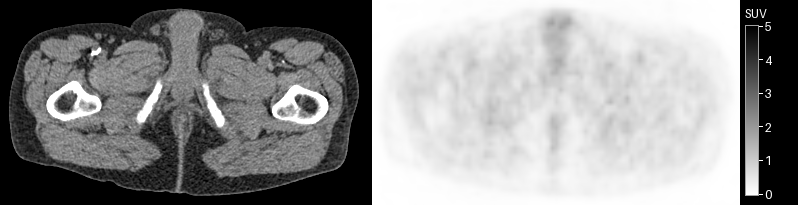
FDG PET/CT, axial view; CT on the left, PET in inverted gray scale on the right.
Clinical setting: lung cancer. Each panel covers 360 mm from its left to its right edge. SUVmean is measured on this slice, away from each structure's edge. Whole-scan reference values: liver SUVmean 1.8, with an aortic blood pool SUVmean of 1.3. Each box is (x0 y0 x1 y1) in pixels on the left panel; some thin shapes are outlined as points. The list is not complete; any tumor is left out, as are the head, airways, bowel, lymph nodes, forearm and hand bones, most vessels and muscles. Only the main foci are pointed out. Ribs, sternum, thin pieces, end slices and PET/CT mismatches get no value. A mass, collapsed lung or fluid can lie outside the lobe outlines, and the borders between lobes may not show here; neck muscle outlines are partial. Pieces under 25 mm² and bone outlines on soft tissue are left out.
The slice passes through the pelvis.
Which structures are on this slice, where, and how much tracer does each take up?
Anatomy and uptake:
- Left gluteus maximus: (206 133 324 175); mean SUV 0.5
- Right gluteus maximus: (42 126 156 168); mean SUV 0.6
- Left iliopsoas muscle: (280 74 293 85)
- Left ischiopubic ramus and ischium: outline 203,84 208,87 209,96 225,119 223,127 215,123 214,117 207,107
- Right ischiopubic ramus and ischium: outline 157,82 160,82 160,89 156,101 151,105 148,115 140,123 137,120 138,113 143,109
- Left femur: (272 85 327 123); mean SUV 0.6
- Right femur: (46 81 100 120); mean SUV 0.5